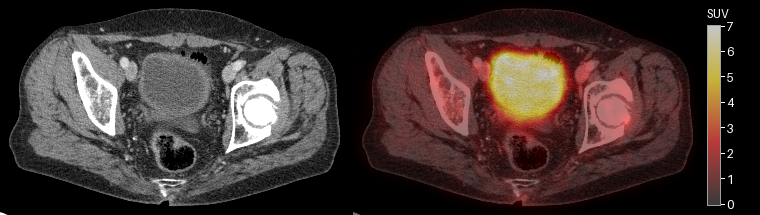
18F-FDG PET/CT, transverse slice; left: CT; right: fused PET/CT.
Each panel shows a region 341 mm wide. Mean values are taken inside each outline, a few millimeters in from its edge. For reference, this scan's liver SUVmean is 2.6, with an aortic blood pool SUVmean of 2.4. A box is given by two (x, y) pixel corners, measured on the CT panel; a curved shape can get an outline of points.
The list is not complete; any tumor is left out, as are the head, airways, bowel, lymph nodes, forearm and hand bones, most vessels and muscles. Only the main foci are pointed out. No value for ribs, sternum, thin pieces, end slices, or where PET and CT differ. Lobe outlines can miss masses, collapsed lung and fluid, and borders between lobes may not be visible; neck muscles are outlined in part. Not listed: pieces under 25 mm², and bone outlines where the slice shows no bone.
The slice passes through the pelvis.
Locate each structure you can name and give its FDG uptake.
Anatomy and uptake:
Urinary bladder: (139, 55)-(212, 113); peak above SUV 7, the top of the scale
Left external iliac or femoral artery: (233, 59)-(244, 69)
Right external iliac artery: (119, 58)-(127, 67)
Left external iliac or femoral vein: (222, 65)-(235, 81)
Right external iliac vein: (125, 62)-(137, 80)
Left gluteus maximus: outline (316, 130) (323, 131) (323, 138) (309, 157) (217, 189) (201, 191) (196, 186) (199, 179) (213, 170) (286, 150); SUVmean 0.6
Right gluteus maximus: outline (34, 115) (53, 122) (79, 141) (117, 159) (146, 181) (146, 191) (133, 191) (77, 164) (36, 151) (30, 141); SUVmean 0.6
Left gluteus medius: (293, 87)-(320, 138); SUVmean 0.7
Right gluteus medius: (28, 50)-(66, 121); SUVmean 0.7
Left gluteus minimus: (278, 73)-(303, 135)
Right gluteus minimus: (54, 48)-(87, 121); SUVmean 0.9
Left iliopsoas: (244, 53)-(280, 78); SUVmean 0.8
Right iliopsoas: (76, 42)-(121, 84); SUVmean 0.9
Left ilium and acetabulum: (226, 79)-(278, 152); SUVmean 1.3
Right ilium: (72, 51)-(117, 135); SUVmean 1.6
Coccyx or lowest sacrum: (156, 179)-(177, 184)
Left femur: (245, 97)-(278, 125)